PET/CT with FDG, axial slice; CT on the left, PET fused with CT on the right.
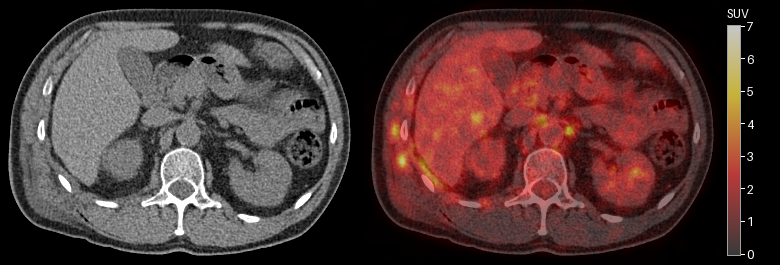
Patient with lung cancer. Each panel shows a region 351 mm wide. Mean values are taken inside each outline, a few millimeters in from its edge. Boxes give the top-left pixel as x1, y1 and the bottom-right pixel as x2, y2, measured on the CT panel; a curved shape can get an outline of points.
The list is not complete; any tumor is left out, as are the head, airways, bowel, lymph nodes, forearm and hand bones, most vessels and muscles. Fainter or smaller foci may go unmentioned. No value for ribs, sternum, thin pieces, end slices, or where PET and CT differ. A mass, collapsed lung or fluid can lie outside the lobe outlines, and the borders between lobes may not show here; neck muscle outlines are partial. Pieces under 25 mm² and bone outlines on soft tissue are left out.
Abdominal level.
Structures:
Left adrenal: x1=214 y1=131 x2=226 y2=135
Gallbladder: x1=117 y1=47 x2=152 y2=90; mean SUV 1.5, below the liver
Left kidney: x1=230 y1=150 x2=292 y2=206; mean SUV 2.1, similar to the liver
Right kidney: x1=102 y1=139 x2=143 y2=180; mean SUV 2.1, similar to the liver
Liver: x1=51 y1=30 x2=178 y2=184 and x1=216 y1=44 x2=246 y2=64; mean SUV 2.4
Pancreas: x1=167 y1=74 x2=204 y2=106; mean SUV 1.8, below the liver
Stomach with its contents: x1=167 y1=54 x2=266 y2=96; mean SUV 1.7, below the liver
Aorta: x1=176 y1=122 x2=200 y2=144; mean SUV 1.9, below the liver
IVC: x1=142 y1=107 x2=172 y2=126; mean SUV 1.7, below the liver
Left paraspinal muscles: x1=187 y1=210 x2=267 y2=243; mean SUV 0.6
Right paraspinal muscles: x1=90 y1=208 x2=175 y2=240; mean SUV 0.6
Right psoas muscle: x1=151 y1=170 x2=155 y2=184
Vertebra: outline 176,148 189,148 198,154 203,168 204,193 220,204 220,207 203,209 193,203 185,204 181,214 183,233 176,233 179,211 175,203 170,201 163,206 142,204 162,189 162,161 165,154; mean SUV 1.7
Right ribs: x1=44 y1=78 x2=52 y2=94 and x1=39 y1=119 x2=44 y2=138 and x1=60 y1=175 x2=69 y2=189 and x1=96 y1=201 x2=115 y2=206
Left ribs: x1=330 y1=123 x2=335 y2=140 and x1=295 y1=192 x2=310 y2=207 and x1=239 y1=214 x2=259 y2=220
There is also increased uptake at x1=36 y1=155 x2=42 y2=166 and x1=29 y1=126 x2=34 y2=134 (brightest of these: SUV up to 6.7 here), outside the named organs. Uptake is also increased at x1=59 y1=161 x2=62 y2=168 (SUV up to 4.7 here).